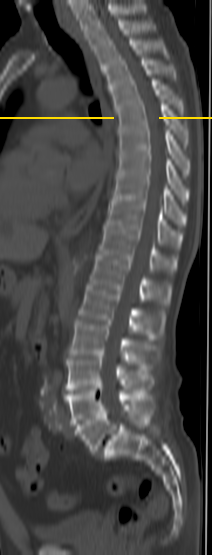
The yellow line on this side view shows where the following axial slice lies.
The line runs through the body of T6.
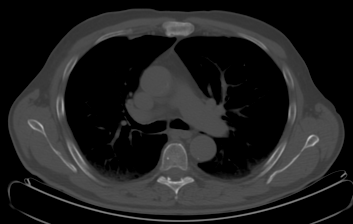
CT, axial slice, bone window.
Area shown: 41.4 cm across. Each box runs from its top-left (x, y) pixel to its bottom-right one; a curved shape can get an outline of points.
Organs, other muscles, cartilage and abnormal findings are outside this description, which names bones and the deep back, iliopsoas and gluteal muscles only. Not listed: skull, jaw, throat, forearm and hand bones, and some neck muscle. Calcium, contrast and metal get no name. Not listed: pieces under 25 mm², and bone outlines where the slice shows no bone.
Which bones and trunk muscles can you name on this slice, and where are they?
T6: (161, 143) to (187, 170) and (157, 177) to (193, 192). Left rib 3 at (243, 36) to (267, 50). The left rib 4 is at (283, 69) to (293, 87). The left rib 5 is at (288, 105) to (295, 124). The left rib 6 is at outline (283, 144) (285, 144) (284, 147) (276, 161) (263, 175) (258, 176) (263, 170) (266, 162). Right rib 3 at (95, 32) to (121, 43). The right rib 4 is at (62, 58) to (76, 79). The right rib 5 is at (57, 98) to (63, 120). The right rib 6 is at outline (68, 143) (78, 152) (87, 166) (87, 170) (95, 180) (90, 178) (75, 161) (69, 150). Sternum: (166, 21) to (192, 35). Left scapula at outline (312, 134) (318, 140) (312, 146) (305, 148) (285, 169) (276, 173) (267, 183) (267, 180) (275, 171) (287, 165) (299, 153) (307, 138). The right scapula is at outline (30, 119) (36, 120) (42, 125) (51, 145) (67, 162) (74, 166) (76, 172) (57, 155) (46, 137) (29, 125) (28, 120). Left paraspinal muscles: (181, 184) to (215, 201). Right paraspinal muscles at (138, 185) to (171, 201).